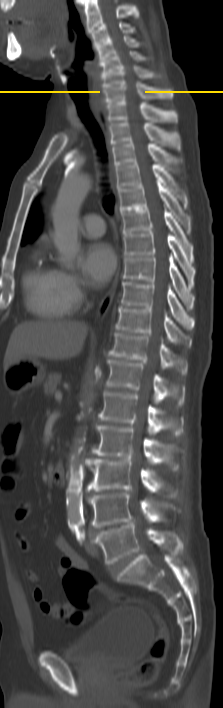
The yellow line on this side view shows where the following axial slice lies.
The line runs through the body of C7.
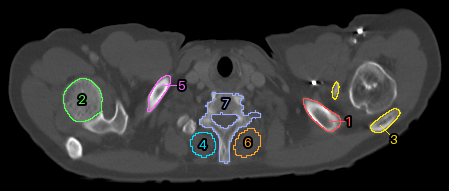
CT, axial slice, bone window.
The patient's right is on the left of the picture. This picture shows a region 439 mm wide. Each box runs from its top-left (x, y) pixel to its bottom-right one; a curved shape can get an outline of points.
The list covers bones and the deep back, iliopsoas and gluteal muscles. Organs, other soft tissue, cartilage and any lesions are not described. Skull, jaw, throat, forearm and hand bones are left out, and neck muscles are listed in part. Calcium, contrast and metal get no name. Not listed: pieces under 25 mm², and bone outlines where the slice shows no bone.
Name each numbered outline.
1: left clavicle
2: right humerus
3: left scapula
4: right deep back muscles (part)
5: right clavicle
6: left deep back muscles (part)
7: C7 vertebra
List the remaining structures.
Part of T1: (182, 119) to (195, 134)
Right 1st rib: (178, 115) to (186, 124)
Left humerus: (348, 60) to (396, 115)
Right scapula: (77, 102) to (127, 134) and (65, 137) to (82, 159)